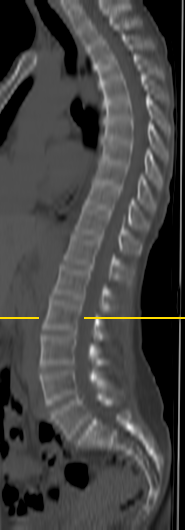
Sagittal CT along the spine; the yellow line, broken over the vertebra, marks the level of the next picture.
Level: L2.
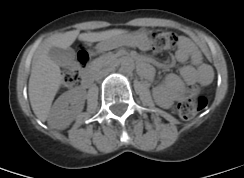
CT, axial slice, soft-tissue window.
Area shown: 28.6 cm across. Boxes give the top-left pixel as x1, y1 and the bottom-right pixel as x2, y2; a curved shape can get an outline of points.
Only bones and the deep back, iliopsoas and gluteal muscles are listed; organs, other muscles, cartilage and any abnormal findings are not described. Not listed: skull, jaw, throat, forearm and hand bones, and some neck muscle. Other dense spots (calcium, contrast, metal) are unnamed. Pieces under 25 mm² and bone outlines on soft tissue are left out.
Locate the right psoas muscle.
At x1=87 y1=86 x2=97 y2=111.
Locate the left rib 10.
At x1=218 y1=75 x2=221 y2=85.
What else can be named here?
Right rib 11: x1=37 y1=121 x2=45 y2=127
Left psoas muscle: x1=134 y1=81 x2=151 y2=103
Left rib 11: x1=200 y1=109 x2=208 y2=116
Left paraspinal muscles: x1=130 y1=114 x2=175 y2=149
Part of L1: x1=121 y1=134 x2=127 y2=140
Right rib 10: x1=24 y1=87 x2=26 y2=98
L2: x1=86 y1=74 x2=144 y2=124
Right paraspinal muscles: x1=70 y1=125 x2=119 y2=151